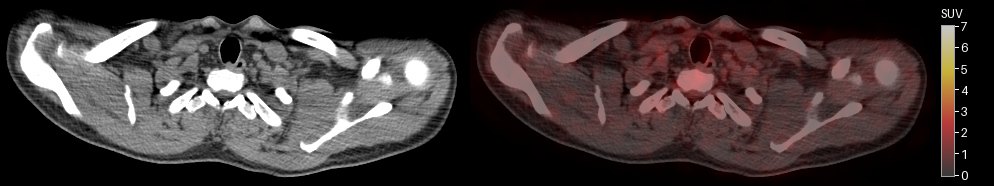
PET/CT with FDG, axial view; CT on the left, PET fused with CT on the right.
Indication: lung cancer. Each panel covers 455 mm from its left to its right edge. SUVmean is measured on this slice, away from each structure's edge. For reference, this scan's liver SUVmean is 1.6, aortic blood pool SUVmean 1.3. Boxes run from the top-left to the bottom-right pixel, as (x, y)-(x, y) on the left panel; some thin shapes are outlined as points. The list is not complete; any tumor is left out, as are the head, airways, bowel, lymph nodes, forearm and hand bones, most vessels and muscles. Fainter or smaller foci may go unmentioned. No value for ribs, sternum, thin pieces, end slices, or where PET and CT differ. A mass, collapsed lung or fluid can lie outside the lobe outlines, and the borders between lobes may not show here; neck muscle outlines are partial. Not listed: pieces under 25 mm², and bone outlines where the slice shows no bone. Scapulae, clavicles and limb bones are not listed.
The slice passes through the thoracic inlet.
Structures:
- Left deep back muscles: (224, 112)-(256, 143); SUVmean 0.6
- Right deep back muscles: (181, 107)-(214, 137); SUVmean 0.5
- Vertebrae (parts of two levels): (207, 71)-(241, 91) and (187, 91)-(215, 111) and (226, 95)-(254, 119) and (207, 100)-(217, 106) and (226, 104)-(235, 108); SUVmean 1.4
- Right ribs: (161, 81)-(180, 95) and (171, 89)-(195, 111)
- Left ribs: (275, 89)-(291, 103) and outline (247, 93) (254, 94) (267, 105) (277, 116) (279, 123) (271, 125) (264, 120)